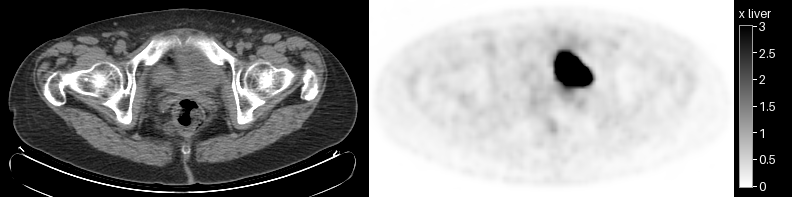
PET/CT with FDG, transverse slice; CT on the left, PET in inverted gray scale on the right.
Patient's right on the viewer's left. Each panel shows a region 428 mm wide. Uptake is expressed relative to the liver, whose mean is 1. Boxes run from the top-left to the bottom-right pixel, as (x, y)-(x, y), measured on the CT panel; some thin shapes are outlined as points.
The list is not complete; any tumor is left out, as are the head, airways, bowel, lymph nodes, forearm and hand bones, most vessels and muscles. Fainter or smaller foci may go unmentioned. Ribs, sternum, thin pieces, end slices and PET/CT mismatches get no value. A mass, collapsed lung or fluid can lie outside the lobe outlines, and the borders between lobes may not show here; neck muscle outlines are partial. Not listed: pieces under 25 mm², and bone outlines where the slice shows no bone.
Pelvic level.
| Structure | Location | Uptake |
|---|---|---|
| bladder | (178, 46)-(214, 87) and (152, 66)-(169, 84) | peak above the display maximum of 3 x liver |
| left femoral artery | (245, 42)-(251, 48) | - |
| right femoral artery | (115, 41)-(123, 50) | - |
| left femoral vein | (236, 42)-(244, 53) | - |
| left gluteus maximus | outline (301, 103) (312, 105) (310, 114) (301, 124) (277, 139) (227, 160) (211, 162) (200, 159) (199, 148) (203, 143) (249, 131) (283, 109) | about 0.3 x liver |
| right gluteus maximus | outline (64, 107) (91, 115) (129, 138) (163, 146) (168, 150) (169, 158) (163, 164) (150, 164) (102, 150) (86, 140) (60, 116) (58, 109) | about 0.3 x liver |
| left iliopsoas muscle | (258, 45)-(284, 61) | about 0.3 x liver |
| right iliopsoas muscle | (83, 46)-(105, 59) | about 0.4 x liver |
| left acetabulum, superior pubic ramus and ischium | outline (191, 38) (213, 41) (238, 63) (240, 86) (264, 102) (252, 111) (251, 121) (240, 124) (237, 120) (230, 65) (227, 62) (213, 62) (198, 47) (187, 41) | about 0.4 x liver |
| right acetabulum, superior pubic ramus and ischium | outline (154, 39) (165, 40) (166, 43) (155, 62) (139, 63) (136, 67) (131, 118) (128, 123) (120, 122) (115, 112) (104, 103) (128, 84) (128, 76) (122, 63) (134, 58) | about 0.5 x liver |
| left femur | (245, 61)-(294, 99) and (302, 70)-(317, 99) | about 0.2 x liver |
| right femur | (44, 62)-(122, 104) | about 0.3 x liver |